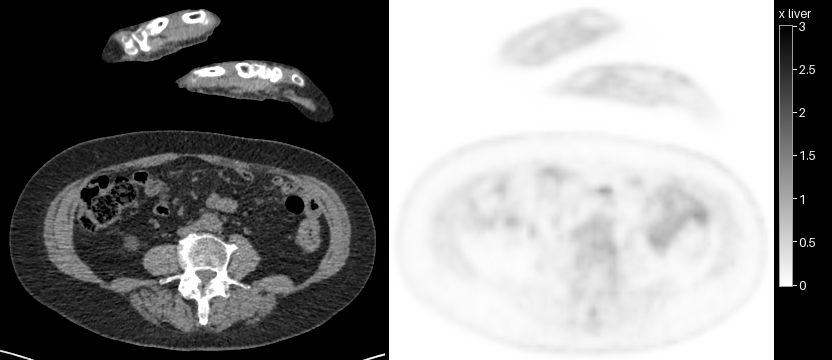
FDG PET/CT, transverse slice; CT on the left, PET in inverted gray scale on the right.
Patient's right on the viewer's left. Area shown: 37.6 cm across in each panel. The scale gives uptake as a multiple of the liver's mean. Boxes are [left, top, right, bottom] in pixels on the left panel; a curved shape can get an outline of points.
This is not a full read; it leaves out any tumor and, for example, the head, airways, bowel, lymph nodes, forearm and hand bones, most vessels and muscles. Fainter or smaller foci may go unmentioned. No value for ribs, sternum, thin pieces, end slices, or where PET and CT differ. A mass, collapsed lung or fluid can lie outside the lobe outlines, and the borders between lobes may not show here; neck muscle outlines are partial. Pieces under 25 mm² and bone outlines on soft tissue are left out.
Abdomen.
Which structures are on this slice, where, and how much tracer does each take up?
Aorta: [198, 214, 218, 228]. Inferior vena cava: [176, 223, 197, 236]. The left deep back muscles are at [212, 289, 270, 328], mean uptake 0.3 times the liver's. The right deep back muscles are at [132, 290, 194, 328], mean uptake 0.2 times the liver's. Left psoas, [232, 236, 256, 277], mean uptake 0.2 times the liver's. Right psoas, [144, 245, 176, 274], mean uptake 0.2 times the liver's. The vertebrae (parts of two levels) are at [160, 235, 245, 297] and outline 194,284 201,298 206,295 206,290 212,284 220,292 206,301 208,312 205,323 201,323 198,317 197,299 184,295, mean uptake 0.6 times the liver's.